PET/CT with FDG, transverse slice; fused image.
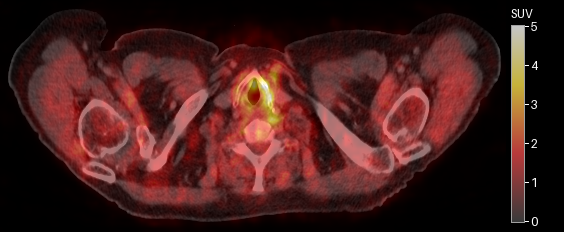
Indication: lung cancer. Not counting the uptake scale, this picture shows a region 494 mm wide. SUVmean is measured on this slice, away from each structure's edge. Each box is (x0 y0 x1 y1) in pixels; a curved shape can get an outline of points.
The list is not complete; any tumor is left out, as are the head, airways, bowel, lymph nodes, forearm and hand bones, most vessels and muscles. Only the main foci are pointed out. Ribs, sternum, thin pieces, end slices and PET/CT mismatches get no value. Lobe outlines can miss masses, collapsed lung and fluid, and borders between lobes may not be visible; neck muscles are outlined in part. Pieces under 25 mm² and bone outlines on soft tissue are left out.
Level of the lower cervical spine.
Structures:
Left deep back muscles (part): (268 156 296 184); SUVmean about 1.4
Right deep back muscles (part): (220 159 250 186); SUVmean about 1.3
Left clavicle: outline 319,106 338,126 369,147 388,145 394,158 392,169 372,171 353,160 320,116; SUVmean about 1.1
Right clavicle: outline 199,91 206,94 201,106 176,139 165,162 148,171 142,162 163,148 181,107; SUVmean about 1.1
Left humerus: (383 87 428 142); SUVmean about 1.2
Right humerus: (79 98 128 159); SUVmean about 1.2
Left scapula: (389 138 429 163); SUVmean about 1.1
Right scapula: (83 154 132 181) and (135 126 154 160); SUVmean about 1.1
Cervical vertebrae (parts of two levels): (245 119 270 136) and (268 131 273 138) and outline 282,139 293,139 297,143 283,147 281,152 275,152 265,162 261,190 254,189 257,170 251,160 244,153 222,146 223,142 244,144 252,153 262,156 274,140
Focal uptake in the lower neck, near the midline, in front of the spine, at (249 77 278 123): peak over SUV 5, where the scale ends.